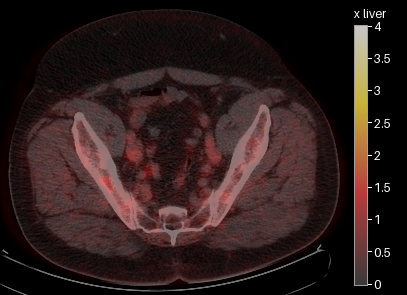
18F-FDG PET/CT, axial view; PET fused with CT.
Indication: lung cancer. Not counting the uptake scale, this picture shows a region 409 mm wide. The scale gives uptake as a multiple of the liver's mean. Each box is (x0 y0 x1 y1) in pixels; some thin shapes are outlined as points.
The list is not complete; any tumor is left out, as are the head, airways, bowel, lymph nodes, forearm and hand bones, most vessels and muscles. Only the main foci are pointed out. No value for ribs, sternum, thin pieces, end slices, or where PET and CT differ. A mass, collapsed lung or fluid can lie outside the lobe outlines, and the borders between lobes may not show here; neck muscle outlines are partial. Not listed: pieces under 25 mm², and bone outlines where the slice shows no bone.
Pelvic level.
Left iliac artery at (205 132 213 145). The right iliac artery is at (127 131 134 142). The left iliac vein is at (206 145 220 163). Right iliac vein at (127 142 141 162). Left deep back muscles: (181 233 196 242). Right deep back muscles: (147 232 167 243). Left gluteus maximus, (213 208 304 246), mean uptake 0.3 times the liver's. The right gluteus maximus is at (46 214 135 254), mean uptake 0.3 times the liver's. Left gluteus medius, (243 116 313 203), mean uptake 0.3 times the liver's. Right gluteus medius (29 131 102 213): mean uptake 0.3 times the liver's. Left gluteus minimus outline 276,111 288,116 280,152 270,168 260,176 254,176 254,170 269,149 273,134 273,115: mean uptake 0.3 times the liver's. Right gluteus minimus, outline 59,121 67,124 71,146 93,180 93,185 78,178 56,144 53,127, mean uptake 0.3 times the liver's. Left iliopsoas, (215 91 269 149), mean uptake 0.2 times the liver's. Right iliopsoas (66 101 124 153): mean uptake 0.2 times the liver's. The left ilium is at outline 262,105 268,109 270,119 266,149 222,219 218,224 212,225 214,193 227,176 236,147 254,122, mean uptake 0.6 times the liver's. Right ilium, outline 77,113 82,114 106,148 116,177 129,197 132,212 132,223 129,226 116,213 77,153 72,131, mean uptake 0.6 times the liver's. Sacrum, outline 212,193 210,223 200,230 180,231 173,244 167,232 146,232 137,227 133,217 132,198 155,221 160,218 159,211 166,207 184,209 186,218 190,219, mean uptake 0.5 times the liver's.